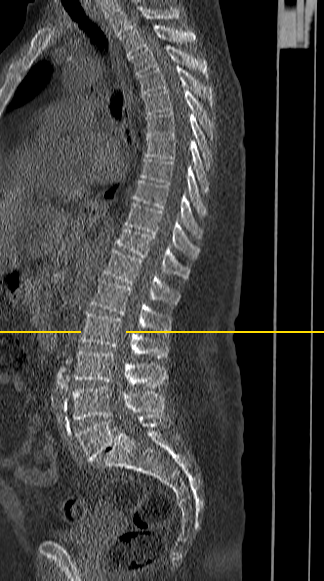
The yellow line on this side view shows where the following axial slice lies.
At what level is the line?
Level: L2.
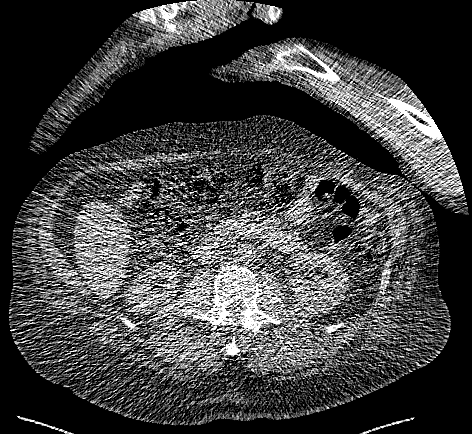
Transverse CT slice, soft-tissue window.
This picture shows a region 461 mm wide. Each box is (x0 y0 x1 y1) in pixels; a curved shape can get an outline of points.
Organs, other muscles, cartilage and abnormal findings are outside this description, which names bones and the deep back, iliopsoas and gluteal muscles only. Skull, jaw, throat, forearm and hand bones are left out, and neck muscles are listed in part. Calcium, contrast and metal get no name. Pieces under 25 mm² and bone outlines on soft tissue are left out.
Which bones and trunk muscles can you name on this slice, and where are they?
The part of L1 is at (227 341 238 354) and (242 318 247 326). L2 vertebra at (199 266 279 329). The left 12th rib is at (326 324 340 331). Right 12th rib: (122 318 132 327). Left deep back muscles at (242 323 316 373). The right deep back muscles are at (160 324 224 373). The left psoas is at (262 273 281 309). The right psoas is at (180 272 211 309).